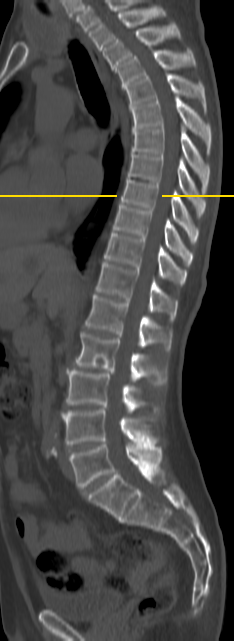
The yellow line on this side view shows where the following axial slice lies.
The slice is at T9.
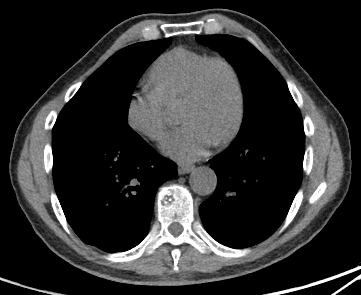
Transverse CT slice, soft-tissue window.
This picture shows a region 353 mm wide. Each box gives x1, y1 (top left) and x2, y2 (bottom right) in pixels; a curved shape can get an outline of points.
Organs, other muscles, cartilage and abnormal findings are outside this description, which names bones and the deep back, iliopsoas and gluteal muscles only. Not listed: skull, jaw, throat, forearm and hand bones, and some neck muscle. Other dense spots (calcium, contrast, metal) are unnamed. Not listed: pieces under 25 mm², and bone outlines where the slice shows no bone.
Structures:
- Part of T8: x1=171 y1=249 x2=179 y2=263
- T9 vertebra: x1=146 y1=186 x2=207 y2=253
- Left 5th rib: x1=288 y1=84 x2=302 y2=106
- Left 6th rib: x1=304 y1=119 x2=313 y2=136
- Left 7th rib: x1=303 y1=149 x2=311 y2=173
- Left 8th rib: x1=280 y1=193 x2=301 y2=232
- Left 9th rib: outline 195,223 219,244 242,252 242,254 236,256 218,254 195,230
- Right 5th rib: x1=65 y1=83 x2=79 y2=101
- Right 6th rib: x1=45 y1=112 x2=55 y2=129
- Right 7th rib: x1=45 y1=146 x2=52 y2=172
- Right 8th rib: x1=51 y1=196 x2=68 y2=233
- Right 9th rib: outline 155,229 156,233 140,255 128,260 110,258 112,255 136,247
- Sternum: x1=161 y1=21 x2=204 y2=36
- Left scapula: x1=310 y1=183 x2=325 y2=202
- Left deep back muscles: x1=180 y1=247 x2=223 y2=271
- Right deep back muscles: x1=139 y1=247 x2=170 y2=270